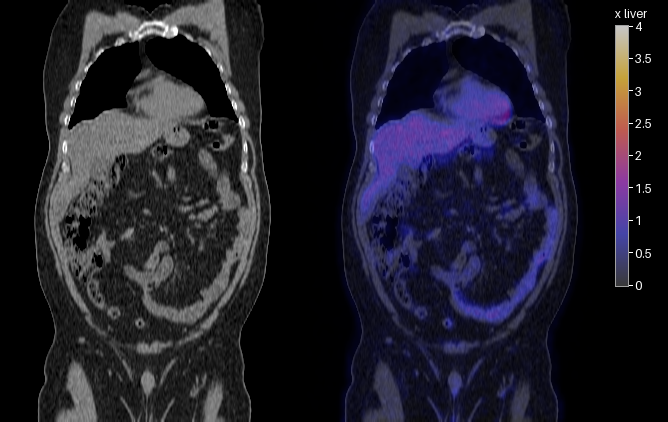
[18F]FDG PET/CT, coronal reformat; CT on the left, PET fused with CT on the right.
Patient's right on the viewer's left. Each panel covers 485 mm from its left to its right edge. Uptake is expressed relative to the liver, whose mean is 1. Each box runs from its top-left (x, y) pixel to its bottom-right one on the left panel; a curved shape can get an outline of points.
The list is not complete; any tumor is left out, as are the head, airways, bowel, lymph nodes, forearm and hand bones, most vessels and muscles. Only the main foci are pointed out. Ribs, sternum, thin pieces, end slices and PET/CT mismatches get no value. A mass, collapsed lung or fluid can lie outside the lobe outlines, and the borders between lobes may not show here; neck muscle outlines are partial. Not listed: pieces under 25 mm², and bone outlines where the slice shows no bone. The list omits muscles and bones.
The plane lies in the front part of the trunk.
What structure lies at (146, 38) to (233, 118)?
Upper lobe of the left lung, about 0.2 x liver.
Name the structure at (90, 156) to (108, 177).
Gallbladder, about 0.6 x liver.
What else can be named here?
Liver: outline (105, 109) (118, 109) (119, 113) (126, 113) (132, 119) (161, 119) (162, 122) (175, 122) (175, 124) (169, 130) (164, 130) (161, 137) (157, 137) (153, 143) (146, 146) (141, 152) (119, 152) (113, 158) (102, 158) (101, 155) (91, 158) (88, 183) (85, 184) (80, 193) (77, 193) (76, 196) (69, 200) (61, 221) (56, 221) (50, 200) (72, 177) (72, 163) (70, 162) (69, 147) (67, 146) (67, 138) (70, 131) (78, 122) (88, 122) (89, 119) (96, 119) (100, 113) (105, 112); mean uptake on this slice 1.0 times the whole liver's mean
Heart muscle: (170, 84) to (204, 118)
Stomach with its contents: (164, 125) to (189, 146); about 0.7 x liver
Upper lobe of the right lung: (83, 44) to (140, 83); about 0.1 x liver
Right ventricle: (137, 75) to (179, 121); about 0.7 x liver
Left ventricle: (177, 91) to (198, 112); about 1.0 x liver
Middle lobe of the right lung: (69, 78) to (131, 127); about 0.2 x liver